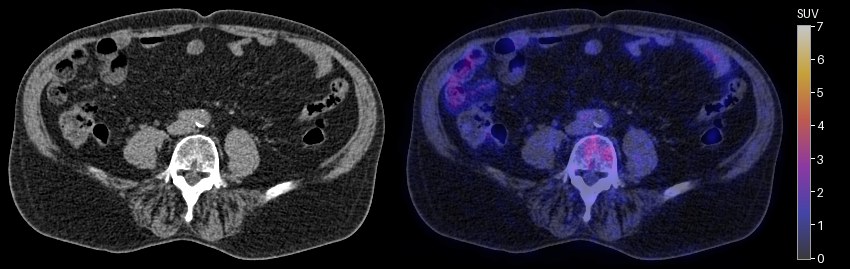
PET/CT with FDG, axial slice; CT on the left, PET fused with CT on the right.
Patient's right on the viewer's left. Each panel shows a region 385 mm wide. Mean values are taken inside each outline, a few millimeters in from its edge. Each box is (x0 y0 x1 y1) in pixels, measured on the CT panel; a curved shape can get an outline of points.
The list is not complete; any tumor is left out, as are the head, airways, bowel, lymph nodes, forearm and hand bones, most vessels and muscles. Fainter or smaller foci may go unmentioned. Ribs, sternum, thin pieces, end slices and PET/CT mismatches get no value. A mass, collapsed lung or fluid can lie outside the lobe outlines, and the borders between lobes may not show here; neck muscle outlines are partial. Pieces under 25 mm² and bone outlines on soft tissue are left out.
Level of the iliac crests.
Left common iliac artery at (198 114 207 125). Right common iliac artery: (178 110 200 122). The right common iliac vein is at (167 122 181 135). The left deep back muscles are at (196 194 247 238), SUVmean 0.6. Right deep back muscles, (130 186 181 233), SUVmean 0.5. Left psoas, (225 130 257 176), SUVmean 1.0. The right psoas is at (127 126 163 167), SUVmean 0.8. Left ilium: (261 180 295 199). Vertebra (159 136 224 219): SUVmean 1.9.